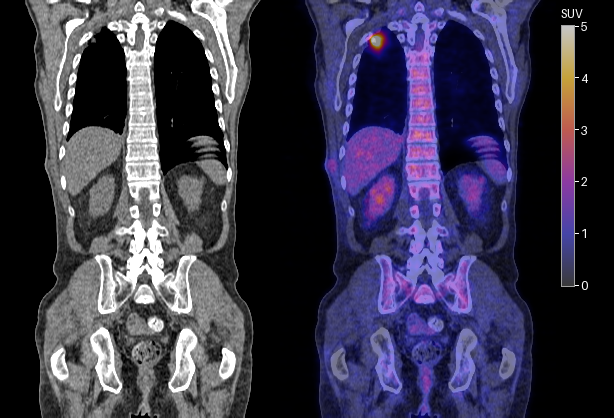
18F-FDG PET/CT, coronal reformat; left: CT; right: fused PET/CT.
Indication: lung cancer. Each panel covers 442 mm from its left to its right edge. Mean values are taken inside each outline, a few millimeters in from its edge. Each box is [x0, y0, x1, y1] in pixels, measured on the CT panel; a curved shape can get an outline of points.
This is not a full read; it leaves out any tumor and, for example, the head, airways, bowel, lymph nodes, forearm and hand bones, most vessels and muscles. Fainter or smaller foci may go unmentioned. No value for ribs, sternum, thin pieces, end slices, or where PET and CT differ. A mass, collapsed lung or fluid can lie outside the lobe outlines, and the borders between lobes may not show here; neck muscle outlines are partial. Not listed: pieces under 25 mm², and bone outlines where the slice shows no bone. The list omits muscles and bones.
The plane lies in the back part of the trunk.
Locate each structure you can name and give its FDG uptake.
| Structure | Location | Uptake |
|---|---|---|
| left kidney | [177, 174, 204, 211] | SUVmean 1.6, similar to the liver |
| right kidney | [88, 174, 114, 216] | SUVmean 2.1, above the liver |
| liver | [64, 127, 120, 196] | SUVmean 1.6 |
| left lower lobe | [154, 56, 226, 173] | SUVmean 0.3, well below the liver |
| right lower lobe | [68, 60, 125, 138] | SUVmean 0.4, well below the liver |
| left upper lobe | [154, 21, 206, 63] | SUVmean 0.3, well below the liver |
| right upper lobe | [80, 30, 124, 63] | SUVmean 0.6 away from the focus, well below the liver |
| spleen | [197, 157, 225, 185] and [194, 137, 211, 143] | SUVmean 1.2, below the liver |
A focus of increased uptake lies at the edge of the right upper lobe, at [89, 32, 104, 50]; peak above SUV 5, the top of the scale.